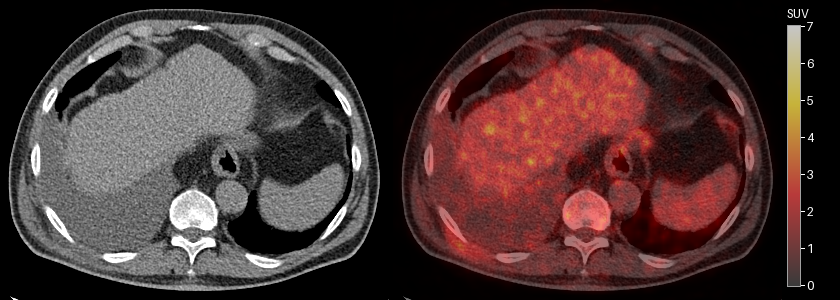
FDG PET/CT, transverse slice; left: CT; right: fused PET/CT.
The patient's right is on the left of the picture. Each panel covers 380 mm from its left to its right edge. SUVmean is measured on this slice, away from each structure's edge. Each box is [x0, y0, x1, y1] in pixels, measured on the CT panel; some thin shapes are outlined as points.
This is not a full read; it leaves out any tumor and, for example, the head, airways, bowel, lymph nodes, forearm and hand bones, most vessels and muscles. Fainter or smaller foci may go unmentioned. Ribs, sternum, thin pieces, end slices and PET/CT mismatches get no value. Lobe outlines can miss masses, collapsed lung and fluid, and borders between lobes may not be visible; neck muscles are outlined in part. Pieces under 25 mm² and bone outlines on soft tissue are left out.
The slice passes through the abdomen.
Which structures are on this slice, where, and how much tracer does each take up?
| Structure | Location | Uptake |
|---|---|---|
| liver | [63, 45, 253, 199] | mean SUV 2.4 |
| upper lobe of the left lung | [320, 83, 338, 102] | - |
| spleen | [259, 163, 344, 230] | mean SUV 1.8, below the liver |
| stomach with its contents | [234, 131, 259, 150] | - |
| aorta | [214, 180, 247, 213] | mean SUV 1.3, below the liver |
| IVC | [171, 137, 193, 153] | mean SUV 1.8, below the liver |
| left paraspinal muscles | [197, 249, 253, 274] | mean SUV 0.9 |
| right paraspinal muscles | [136, 248, 185, 273] | mean SUV 1.1 |
| vertebra | [169, 189, 216, 228] and outline 172,237 182,237 191,243 213,239 215,244 197,251 191,264 186,249 181,245 172,244 | mean SUV 2.2 |
| right ribs | [43, 88, 56, 110] and [31, 143, 39, 174] and [45, 206, 71, 241] and [102, 253, 136, 261] | - |
| left ribs | [334, 89, 350, 114] and [353, 145, 359, 168] and [322, 205, 345, 238] and [246, 254, 282, 267] | - |